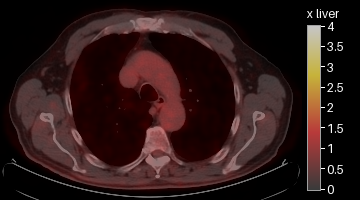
FDG PET/CT, axial slice; fused image.
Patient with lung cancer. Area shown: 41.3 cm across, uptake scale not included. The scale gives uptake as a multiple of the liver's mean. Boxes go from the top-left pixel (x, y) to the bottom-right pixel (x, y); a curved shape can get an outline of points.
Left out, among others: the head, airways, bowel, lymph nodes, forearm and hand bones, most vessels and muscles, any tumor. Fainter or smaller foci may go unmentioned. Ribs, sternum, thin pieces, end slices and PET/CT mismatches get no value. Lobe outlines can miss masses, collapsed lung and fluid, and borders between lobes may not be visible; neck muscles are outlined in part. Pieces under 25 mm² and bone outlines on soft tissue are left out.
The slice passes through the chest.
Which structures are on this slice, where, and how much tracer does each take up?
| Structure | Location | Uptake |
|---|---|---|
| left lower lobe | (171, 132) to (218, 159) | mean uptake 0.3 times the liver's |
| left upper lobe | (151, 34) to (234, 147) | mean uptake 0.2 times the liver's |
| right upper lobe | (70, 33) to (151, 163) | mean uptake 0.3 times the liver's |
| aorta | (134, 51) to (185, 131) | mean uptake 0.8 times the liver's |
| left deep back muscles | (161, 163) to (184, 176) | mean uptake 0.5 times the liver's |
| right deep back muscles | (132, 165) to (154, 178) | mean uptake 0.4 times the liver's |
| left scapula | outline (256, 111) (263, 113) (264, 116) (255, 122) (255, 133) (252, 139) (237, 155) (235, 162) (238, 167) (224, 172) (223, 170) (231, 159) (252, 136) (254, 130) (253, 113) | - |
| right scapula | outline (42, 113) (52, 115) (55, 139) (75, 159) (78, 167) (84, 171) (73, 168) (73, 159) (54, 141) (52, 126) (49, 122) (40, 118) | - |
| sternum | (133, 18) to (162, 30) | - |
| vertebrae (parts of two levels) | (145, 127) to (169, 152) and (146, 156) to (168, 162) and (147, 159) to (168, 172) | mean uptake 0.7 times the liver's |
| right ribs | (66, 92) to (71, 114) and (72, 129) to (81, 145) and (124, 149) to (145, 171) and (87, 154) to (102, 167) | - |
| left ribs | (190, 33) to (209, 47) and (234, 84) to (239, 102) and (231, 116) to (239, 134) and (204, 148) to (228, 163) | - |